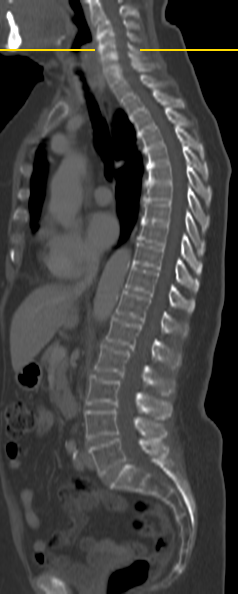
Sagittal CT along the spine; the yellow line, broken over the vertebra, marks the level of the next picture.
The line runs through the body of C5.
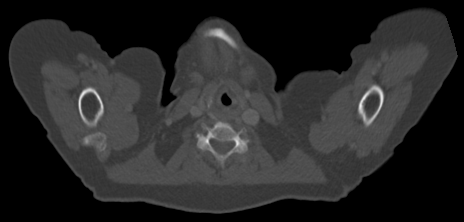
CT, axial slice, bone window.
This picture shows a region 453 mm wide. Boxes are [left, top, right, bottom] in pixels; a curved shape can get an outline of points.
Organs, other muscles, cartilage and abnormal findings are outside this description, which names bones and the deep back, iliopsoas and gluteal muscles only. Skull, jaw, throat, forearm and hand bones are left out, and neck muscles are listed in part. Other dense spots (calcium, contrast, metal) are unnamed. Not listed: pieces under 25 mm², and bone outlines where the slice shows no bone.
C5 vertebra at [196, 122, 248, 165]. The right clavicle is at [101, 145, 106, 154]. Left humerus: [357, 85, 383, 128]. Right humerus at [78, 87, 104, 129] and [89, 131, 104, 135]. Right scapula: [81, 134, 105, 151].